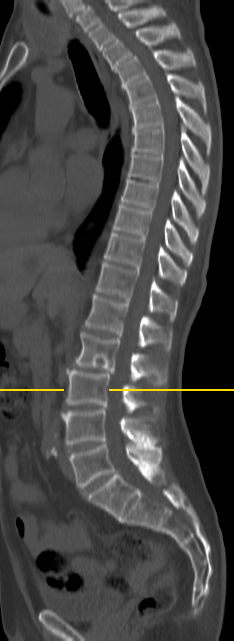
The yellow line on this side view shows where the following axial slice lies.
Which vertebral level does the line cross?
The slice is at L3.
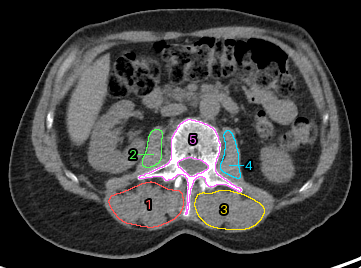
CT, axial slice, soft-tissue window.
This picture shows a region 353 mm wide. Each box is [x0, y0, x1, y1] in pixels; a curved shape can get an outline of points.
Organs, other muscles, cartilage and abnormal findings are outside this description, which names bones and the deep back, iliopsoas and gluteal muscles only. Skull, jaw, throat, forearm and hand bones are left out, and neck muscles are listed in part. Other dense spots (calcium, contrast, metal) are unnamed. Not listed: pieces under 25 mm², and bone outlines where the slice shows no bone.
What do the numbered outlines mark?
1: right deep back muscles
2: right psoas
3: left deep back muscles
4: left psoas
5: L3 vertebra
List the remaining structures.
Part of L2: [176, 178, 180, 185]
Left 12th rib: [301, 183, 310, 190]
Right 11th rib: [47, 115, 51, 126]
Right 12th rib: [67, 172, 76, 180]